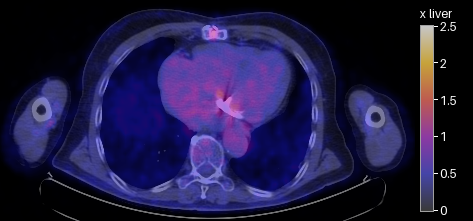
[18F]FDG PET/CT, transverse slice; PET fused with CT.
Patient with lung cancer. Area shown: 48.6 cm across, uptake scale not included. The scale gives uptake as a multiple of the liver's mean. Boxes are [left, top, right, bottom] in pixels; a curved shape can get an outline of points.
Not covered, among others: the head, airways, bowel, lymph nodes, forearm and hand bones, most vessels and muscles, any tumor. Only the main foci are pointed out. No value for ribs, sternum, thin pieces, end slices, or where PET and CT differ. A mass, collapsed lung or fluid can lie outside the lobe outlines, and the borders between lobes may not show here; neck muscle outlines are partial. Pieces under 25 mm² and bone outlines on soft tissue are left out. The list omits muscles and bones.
Chest.
Left lower lobe, [230, 119, 310, 189], mean uptake 0.4 times the liver's. Right lower lobe [101, 107, 193, 188]: mean uptake 0.4 times the liver's. Right middle lobe [102, 39, 173, 122]: mean uptake 0.4 times the liver's. The left upper lobe is at [275, 66, 310, 122], mean uptake 0.3 times the liver's. Myocardium outline 263,51 276,52 285,60 289,81 276,109 265,118 250,122 242,117 263,108 276,93 281,77 278,63 271,57 258,58 249,63 220,94 217,94 215,86 234,64: mean uptake 0.6 times the liver's. The left atrium is at [188, 102, 236, 126]. Right atrium, [158, 56, 212, 117], mean uptake 0.8 times the liver's. The left ventricle is at [220, 58, 280, 116], mean uptake 0.8 times the liver's. The right ventricle is at [194, 43, 257, 86], mean uptake 0.6 times the liver's. Aorta, [224, 130, 247, 157], mean uptake 0.8 times the liver's.